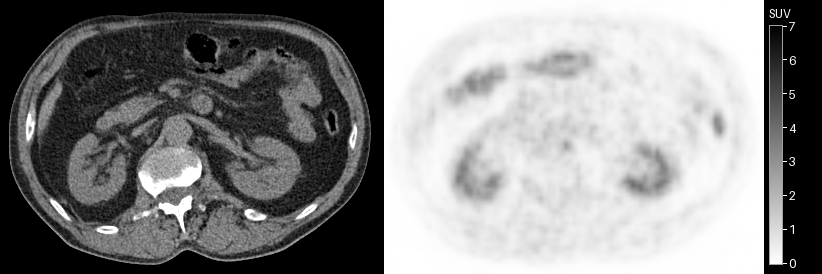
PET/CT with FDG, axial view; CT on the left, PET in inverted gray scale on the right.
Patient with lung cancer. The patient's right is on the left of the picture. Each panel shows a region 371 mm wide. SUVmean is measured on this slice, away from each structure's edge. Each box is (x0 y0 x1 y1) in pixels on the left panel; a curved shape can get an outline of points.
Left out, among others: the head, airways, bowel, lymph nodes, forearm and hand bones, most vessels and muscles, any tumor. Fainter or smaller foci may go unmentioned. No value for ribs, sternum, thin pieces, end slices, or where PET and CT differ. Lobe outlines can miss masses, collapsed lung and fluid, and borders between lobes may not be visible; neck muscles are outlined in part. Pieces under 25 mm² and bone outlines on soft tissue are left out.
Abdomen.
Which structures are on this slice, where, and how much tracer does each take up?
Left kidney, (228 137 300 199), mean SUV 2.3. Right kidney (67 134 126 204): mean SUV 2.3. The liver is at (37 85 60 131). Pancreas (116 96 158 124): mean SUV 1.1. The aorta is at (162 116 190 142), mean SUV 1.2. IVC: (131 125 144 136). Left paraspinal muscles, (188 202 274 248), mean SUV 0.6. The right paraspinal muscles are at (93 219 177 253), mean SUV 0.8. Left psoas muscle: (204 169 215 185). The right psoas muscle is at (138 185 149 205). Vertebra, outline 199,165 200,176 195,181 189,185 165,187 157,195 142,185 139,176 143,174 150,177 154,183 175,180 180,179 188,169 198,169 and outline 185,197 190,197 190,207 183,213 184,233 176,214 165,212 159,205 169,203 177,206 and (134 213 149 218), mean SUV 0.9. Right ribs: (27 116 33 138) and (50 199 69 219) and (96 226 117 232). The left ribs are at (350 123 357 147) and (296 203 317 218) and (245 209 266 219).